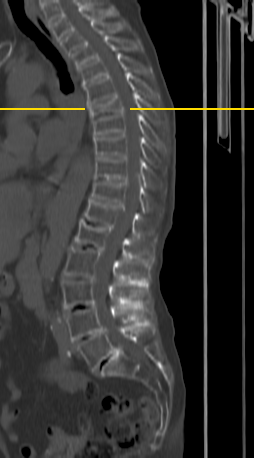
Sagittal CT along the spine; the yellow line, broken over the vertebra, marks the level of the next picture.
The line crosses the T7 vertebral body.
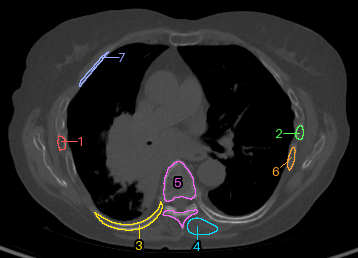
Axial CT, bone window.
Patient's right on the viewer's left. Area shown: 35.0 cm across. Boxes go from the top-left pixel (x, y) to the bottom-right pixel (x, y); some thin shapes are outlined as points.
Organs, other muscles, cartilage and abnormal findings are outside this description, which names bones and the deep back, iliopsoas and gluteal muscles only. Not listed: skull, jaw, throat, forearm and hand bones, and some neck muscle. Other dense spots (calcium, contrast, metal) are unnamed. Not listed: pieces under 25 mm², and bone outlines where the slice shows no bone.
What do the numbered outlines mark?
1: right rib
2: left rib
3: right rib
4: left deep back muscles
5: T7 vertebra
6: left rib
7: right rib
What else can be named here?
Sternum: (170, 33) to (198, 45)
Left scapula: (302, 137) to (324, 167)
Right scapula: (33, 137) to (66, 185)
Right deep back muscles: (148, 219) to (177, 235)
Right ribs: (59, 100) to (67, 112) and (56, 121) to (64, 129) and (67, 156) to (76, 182)
Left ribs: (265, 64) to (282, 84) and (288, 92) to (296, 104) and (295, 104) to (302, 118) and outline (200, 201) (213, 212) (232, 218) (250, 215) (271, 203) (259, 217) (247, 222) (233, 223) (209, 218) (199, 207)